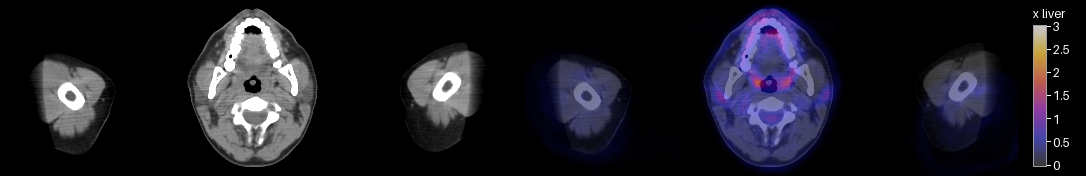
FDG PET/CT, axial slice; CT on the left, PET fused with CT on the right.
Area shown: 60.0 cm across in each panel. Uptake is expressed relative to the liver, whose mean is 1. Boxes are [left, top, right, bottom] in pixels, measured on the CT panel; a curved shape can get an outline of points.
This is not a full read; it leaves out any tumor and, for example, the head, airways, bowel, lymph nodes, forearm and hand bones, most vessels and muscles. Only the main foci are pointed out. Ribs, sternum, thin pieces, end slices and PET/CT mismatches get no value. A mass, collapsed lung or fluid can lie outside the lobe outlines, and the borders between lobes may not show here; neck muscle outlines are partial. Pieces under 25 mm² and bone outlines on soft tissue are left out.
Level of the upper cervical spine.
On this slice:
- Left humerus: [433, 72, 460, 101]; mean uptake 0.3 times the liver's
- Right humerus: [59, 83, 84, 110]; mean uptake 0.2 times the liver's
- Cervical vertebra: outline 253,97 265,102 272,100 280,108 276,112 276,120 265,128 260,144 261,125 268,117 267,111 263,107 259,110 244,110 241,116 250,125 249,132 241,123 237,123 232,112 235,104
A focus of increased uptake lies at the level of the upper neck, right of the midline, in front of the spine, at [238, 78, 246, 86]; peak uptake 1.8 times the liver's mean. There is a focus of increased uptake at the level of the upper neck, left of the midline, in front of the spine (peak uptake 1.6 times the liver's mean), at [268, 79, 273, 85].